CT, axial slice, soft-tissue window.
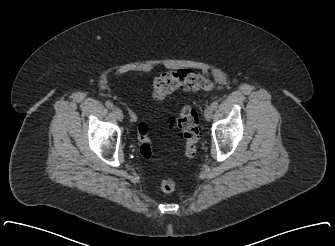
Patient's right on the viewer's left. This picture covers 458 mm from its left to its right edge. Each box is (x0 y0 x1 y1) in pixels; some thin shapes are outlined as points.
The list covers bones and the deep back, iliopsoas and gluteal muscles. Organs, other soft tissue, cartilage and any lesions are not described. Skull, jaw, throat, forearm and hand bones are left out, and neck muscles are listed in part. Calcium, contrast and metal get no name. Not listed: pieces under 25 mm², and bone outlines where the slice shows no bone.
The slice passes through the pelvis.
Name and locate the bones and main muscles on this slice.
Left ilium and acetabulum: (211 105 242 161). The right ilium and acetabulum are at (88 116 119 166). Sacrum: (159 203 177 212). Left gluteus maximus: outline 279,151 282,151 286,159 285,170 270,181 244,189 205,209 195,211 189,208 205,186. Right gluteus maximus: outline 55,152 61,159 72,165 119,180 147,203 149,211 142,213 122,206 111,199 57,181 49,172 50,156. Left gluteus medius at (235 101 279 164). Right gluteus medius at (50 115 80 162). The left gluteus minimus is at (235 103 253 155). Right gluteus minimus at outline 73,120 77,122 96,159 85,154 76,144 70,131. Left iliopsoas: (214 88 247 118). Right iliopsoas at (82 99 114 121).